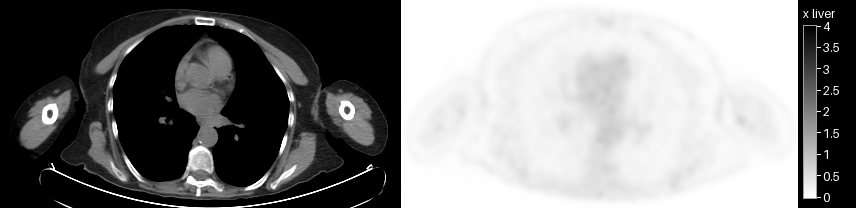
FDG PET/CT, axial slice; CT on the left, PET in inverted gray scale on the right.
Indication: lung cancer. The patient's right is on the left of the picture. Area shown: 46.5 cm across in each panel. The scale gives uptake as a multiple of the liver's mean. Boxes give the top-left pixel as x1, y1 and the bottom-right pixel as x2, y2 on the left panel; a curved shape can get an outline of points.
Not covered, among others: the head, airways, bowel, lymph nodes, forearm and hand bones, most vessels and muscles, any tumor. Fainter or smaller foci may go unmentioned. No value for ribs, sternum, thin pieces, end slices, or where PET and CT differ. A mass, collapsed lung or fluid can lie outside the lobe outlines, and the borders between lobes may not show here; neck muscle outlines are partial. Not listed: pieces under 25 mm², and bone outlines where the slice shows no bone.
The slice passes through the chest.
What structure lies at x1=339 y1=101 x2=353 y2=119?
Left humerus, mean uptake 0.3 times the liver's.
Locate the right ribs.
At x1=125 y1=42 x2=138 y2=54 and x1=110 y1=76 x2=115 y2=87 and x1=108 y1=100 x2=112 y2=111 and x1=112 y1=122 x2=117 y2=138 and x1=125 y1=157 x2=143 y2=181.
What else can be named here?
Right scapula: x1=111 y1=163 x2=125 y2=179
Right humerus: x1=42 y1=103 x2=57 y2=123; mean uptake 0.2 times the liver's
Left scapula: x1=271 y1=166 x2=295 y2=187
Right lower lobe: x1=116 y1=104 x2=198 y2=180; mean uptake 0.2 times the liver's
Sternum: x1=195 y1=17 x2=214 y2=25
Left deep back muscles: x1=203 y1=187 x2=222 y2=196
Left upper lobe: x1=207 y1=26 x2=288 y2=126; mean uptake 0.2 times the liver's
Left ribs: x1=241 y1=29 x2=252 y2=38 and x1=275 y1=69 x2=285 y2=82 and x1=288 y1=93 x2=293 y2=101 and x1=288 y1=114 x2=292 y2=126 and x1=279 y1=136 x2=286 y2=154 and x1=244 y1=175 x2=266 y2=190
Right deep back muscles: x1=173 y1=186 x2=194 y2=193
Right upper lobe: x1=151 y1=26 x2=205 y2=48
Left lower lobe: x1=213 y1=111 x2=285 y2=185; mean uptake 0.2 times the liver's
Vertebrae (parts of two levels): x1=188 y1=147 x2=212 y2=172 and x1=186 y1=179 x2=222 y2=190 and x1=197 y1=188 x2=200 y2=195
Junction of the right ventricular outflow tract and the main pulmonary artery: x1=205 y1=47 x2=229 y2=78; mean uptake 0.6 times the liver's
Right atrium: x1=174 y1=56 x2=187 y2=82
Right middle lobe: x1=114 y1=35 x2=187 y2=120; mean uptake 0.2 times the liver's
Left atrium: x1=182 y1=89 x2=217 y2=115; mean uptake 0.7 times the liver's
Aorta: x1=187 y1=62 x2=211 y2=84 and x1=197 y1=126 x2=218 y2=147; mean uptake 0.7 times the liver's